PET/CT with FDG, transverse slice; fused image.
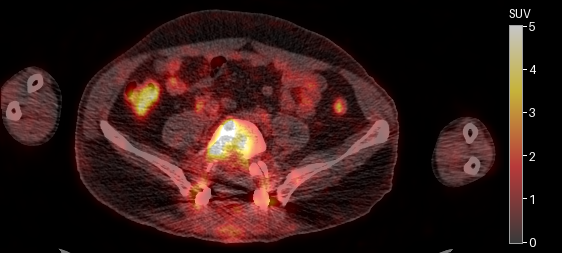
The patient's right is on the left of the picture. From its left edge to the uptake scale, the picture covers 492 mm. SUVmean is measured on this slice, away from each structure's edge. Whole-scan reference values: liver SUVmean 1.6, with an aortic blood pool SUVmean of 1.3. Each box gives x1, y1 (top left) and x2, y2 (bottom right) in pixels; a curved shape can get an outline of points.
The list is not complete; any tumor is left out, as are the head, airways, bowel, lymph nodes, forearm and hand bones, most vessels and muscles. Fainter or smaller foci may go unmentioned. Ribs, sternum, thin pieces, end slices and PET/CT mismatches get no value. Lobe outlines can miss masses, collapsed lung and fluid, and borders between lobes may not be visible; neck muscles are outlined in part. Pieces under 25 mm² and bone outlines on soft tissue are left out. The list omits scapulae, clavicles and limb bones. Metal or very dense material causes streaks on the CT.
Pelvis.
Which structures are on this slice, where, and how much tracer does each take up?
Left iliac artery at x1=257 y1=108 x2=270 y2=122. Right iliac artery at x1=204 y1=100 x2=217 y2=111. The left iliac vein is at x1=235 y1=111 x2=262 y2=122. Right iliac vein: x1=208 y1=111 x2=217 y2=122. The left deep back muscles are at x1=240 y1=212 x2=277 y2=230, SUVmean 1.2. Right deep back muscles x1=183 y1=206 x2=233 y2=227: SUVmean 1.2. The left gluteus medius is at outline 369,146 376,146 377,151 362,167 311,198 295,198 297,189 318,172 333,168, SUVmean 0.5. Right gluteus medius, outline 117,148 156,166 168,176 171,184 163,184 143,168 124,161 115,153, SUVmean 0.6. The left psoas is at x1=269 y1=114 x2=307 y2=150, SUVmean 0.5. The left iliopsoas is at x1=300 y1=151 x2=331 y2=164 and x1=343 y1=131 x2=362 y2=144. Right psoas x1=163 y1=109 x2=207 y2=147: SUVmean 0.6. Right iliacus at x1=141 y1=145 x2=163 y2=156. Left hip bone, outline 379,119 386,119 389,124 389,133 383,143 364,147 334,166 319,170 292,191 286,204 279,201 278,188 288,174 346,153, SUVmean 1.0. Right hip bone outline 100,121 105,121 138,150 180,168 189,182 188,195 183,195 175,182 154,164 106,138: SUVmean 1.0. The sacrum is at x1=259 y1=162 x2=268 y2=175. The vertebra is at x1=209 y1=119 x2=264 y2=158, SUVmean 2.1 away from the focus.
A focus of increased uptake lies in the spine, at x1=209 y1=120 x2=247 y2=155; peak above SUV 5, the top of the scale.
There is increased uptake outside the named organs at x1=138 y1=91 x2=155 y2=109 (peak SUV 4.6 in this picture).